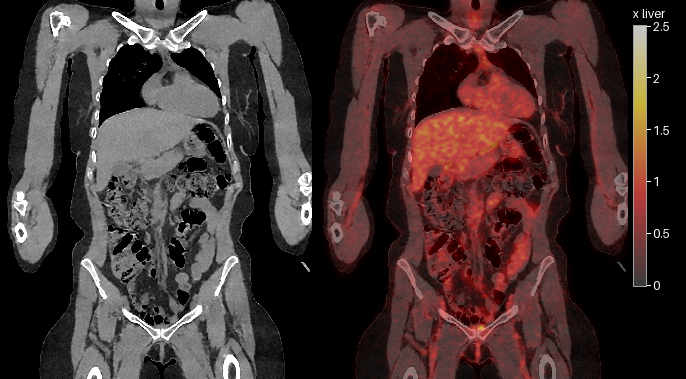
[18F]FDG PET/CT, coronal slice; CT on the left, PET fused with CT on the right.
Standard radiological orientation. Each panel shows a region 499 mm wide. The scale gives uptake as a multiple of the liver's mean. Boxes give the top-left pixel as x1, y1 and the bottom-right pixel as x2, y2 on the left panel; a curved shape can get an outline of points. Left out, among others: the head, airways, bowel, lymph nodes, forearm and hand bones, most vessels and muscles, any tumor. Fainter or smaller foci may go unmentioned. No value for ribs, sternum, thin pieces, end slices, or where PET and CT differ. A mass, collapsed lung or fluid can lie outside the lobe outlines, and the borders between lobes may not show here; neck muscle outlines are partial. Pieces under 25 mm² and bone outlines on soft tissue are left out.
The plane lies in the front part of the trunk.
The urinary bladder is at x1=158 y1=324 x2=167 y2=327. Gallbladder x1=112 y1=160 x2=126 y2=175: mean uptake 0.5 times the liver's. The liver is at x1=94 y1=108 x2=196 y2=190, here 1.0 times the whole liver's mean. The right middle lobe is at x1=99 y1=78 x2=146 y2=122, mean uptake 0.1 times the liver's. Left upper lobe outline 186,48 198,49 209,61 213,74 217,79 221,97 210,85 172,58 172,53 181,53: mean uptake 0.2 times the liver's. Right upper lobe, x1=102 y1=43 x2=160 y2=85, mean uptake 0.2 times the liver's. The pancreas is at x1=140 y1=150 x2=181 y2=179, mean uptake 0.7 times the liver's. Stomach x1=182 y1=131 x2=205 y2=155: mean uptake 0.8 times the liver's. Myocardium: outline 195,85 203,85 215,95 217,99 215,113 204,117 197,114 190,107 186,96. The right atrium is at x1=141 y1=74 x2=160 y2=103, mean uptake 0.7 times the liver's. Left ventricle x1=196 y1=91 x2=213 y2=114: mean uptake 0.8 times the liver's. Right ventricle x1=157 y1=70 x2=196 y2=115: mean uptake 0.9 times the liver's. Left external iliac or femoral artery at x1=193 y1=294 x2=196 y2=298. Right external iliac or femoral artery: x1=122 y1=295 x2=126 y2=300. Left external iliac or femoral vein at x1=190 y1=299 x2=195 y2=309. The right external iliac or femoral vein is at x1=124 y1=301 x2=128 y2=308. Left gluteus medius x1=230 y1=276 x2=243 y2=302: mean uptake 0.3 times the liver's. Left gluteus minimus x1=224 y1=269 x2=234 y2=307: mean uptake 0.2 times the liver's. The right gluteus minimus is at x1=85 y1=273 x2=95 y2=298. Left iliopsoas x1=197 y1=265 x2=223 y2=347: mean uptake 0.2 times the liver's. The right iliopsoas is at x1=99 y1=275 x2=123 y2=313 and x1=97 y1=316 x2=114 y2=340, mean uptake 0.3 times the liver's. The left acetabulum and pubic bone are at outline 197,304 201,305 202,310 195,318 180,324 168,339 161,337 161,329 176,323 188,311 195,308, mean uptake 0.5 times the liver's. Left ilium outline 229,255 237,256 237,262 230,266 223,278 223,283 220,286 218,294 214,295 215,289 220,282 225,261: mean uptake 0.4 times the liver's. The right pubic bone is at outline 121,308 125,308 133,315 137,315 147,325 159,330 159,337 152,338 151,334 142,325 127,318 122,313, mean uptake 0.6 times the liver's. Right ilium, outline 84,258 89,259 92,263 99,284 104,290 106,297 102,297 90,271 80,262, mean uptake 0.4 times the liver's. Left clavicle, outline 203,9 207,9 204,17 188,30 179,43 175,42 171,38 171,30 185,23, mean uptake 0.2 times the liver's. Right clavicle outline 113,10 125,15 133,23 151,29 151,39 144,43 134,30 114,17: mean uptake 0.3 times the liver's. Left femur x1=222 y1=353 x2=239 y2=378: mean uptake 0.2 times the liver's. The right femur is at x1=86 y1=364 x2=101 y2=378, mean uptake 0.2 times the liver's. The left humerus is at x1=297 y1=170 x2=311 y2=185, mean uptake 0.1 times the liver's. Right humerus, x1=49 y1=10 x2=69 y2=43 and x1=16 y1=191 x2=23 y2=200, mean uptake 0.2 times the liver's. Sternum: x1=148 y1=38 x2=176 y2=50. Right ribs: x1=127 y1=36 x2=135 y2=44 and x1=117 y1=44 x2=121 y2=50 and x1=107 y1=59 x2=109 y2=65 and x1=99 y1=78 x2=102 y2=84 and x1=96 y1=93 x2=99 y2=100 and x1=94 y1=111 x2=98 y2=119 and x1=92 y1=128 x2=95 y2=137 and x1=92 y1=151 x2=95 y2=162 and x1=87 y1=169 x2=91 y2=174. Left ribs at x1=197 y1=49 x2=203 y2=54 and x1=211 y1=63 x2=213 y2=69 and x1=218 y1=80 x2=220 y2=87 and x1=222 y1=96 x2=224 y2=104 and x1=225 y1=114 x2=228 y2=123 and x1=227 y1=134 x2=229 y2=148.